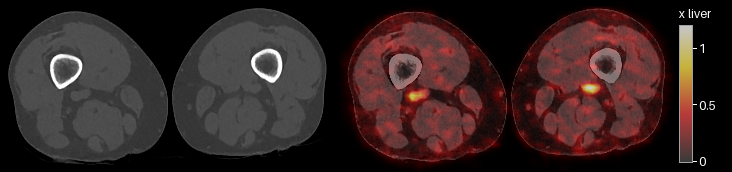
PET/CT with FDG, axial slice (bone window); CT on the left, PET fused with CT on the right.
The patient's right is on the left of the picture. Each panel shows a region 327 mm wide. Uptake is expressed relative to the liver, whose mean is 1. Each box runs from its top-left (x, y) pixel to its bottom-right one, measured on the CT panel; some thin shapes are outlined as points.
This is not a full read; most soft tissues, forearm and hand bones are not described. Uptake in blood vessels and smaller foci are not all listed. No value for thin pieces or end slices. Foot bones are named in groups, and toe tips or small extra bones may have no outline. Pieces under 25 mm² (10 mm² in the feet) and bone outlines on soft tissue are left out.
Thighs.
[{"structure": "left femur", "location": "(251, 47) to (282, 82)", "uptake": "mean uptake 0.1 times the liver's"}, {"structure": "right femur", "location": "(50, 52) to (83, 88)", "uptake": "mean uptake 0.1 times the liver's"}]